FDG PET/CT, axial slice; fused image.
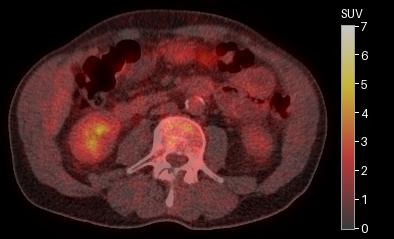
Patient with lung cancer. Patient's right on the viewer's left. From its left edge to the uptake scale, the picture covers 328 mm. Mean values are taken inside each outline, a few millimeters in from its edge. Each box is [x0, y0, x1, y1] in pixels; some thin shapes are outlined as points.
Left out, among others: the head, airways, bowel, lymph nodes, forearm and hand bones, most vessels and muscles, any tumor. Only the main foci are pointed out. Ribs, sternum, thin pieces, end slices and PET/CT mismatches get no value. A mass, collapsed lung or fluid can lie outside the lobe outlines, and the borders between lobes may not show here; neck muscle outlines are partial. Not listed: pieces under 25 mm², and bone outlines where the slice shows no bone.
The slice passes through the abdomen.
Left kidney [243, 126, 273, 154]: SUVmean about 1.8. The right kidney is at [69, 110, 119, 160], SUVmean about 2.6. The liver is at [49, 64, 73, 132], SUVmean about 1.5. Pancreas at [135, 95, 151, 102]. Stomach at [165, 41, 193, 63] and [137, 60, 151, 72]. Aorta [185, 97, 204, 114]: SUVmean about 1.9. Inferior vena cava at [155, 103, 176, 112]. Left deep back muscles [178, 180, 234, 217]: SUVmean about 0.9. The right deep back muscles are at [109, 172, 165, 216], SUVmean about 0.8. Left psoas, [206, 126, 225, 168], SUVmean about 0.7. Right psoas, [117, 121, 148, 162], SUVmean about 0.9. Vertebrae (parts of two levels) [128, 117, 222, 182] and [158, 170, 170, 179] and [185, 174, 190, 182] and [166, 194, 171, 205]: SUVmean about 2.4.
Increased uptake in or close to the right kidney lies at [97, 127, 104, 134]; peak SUV 4.6 in this picture.